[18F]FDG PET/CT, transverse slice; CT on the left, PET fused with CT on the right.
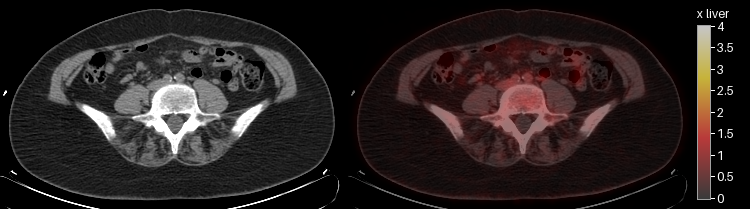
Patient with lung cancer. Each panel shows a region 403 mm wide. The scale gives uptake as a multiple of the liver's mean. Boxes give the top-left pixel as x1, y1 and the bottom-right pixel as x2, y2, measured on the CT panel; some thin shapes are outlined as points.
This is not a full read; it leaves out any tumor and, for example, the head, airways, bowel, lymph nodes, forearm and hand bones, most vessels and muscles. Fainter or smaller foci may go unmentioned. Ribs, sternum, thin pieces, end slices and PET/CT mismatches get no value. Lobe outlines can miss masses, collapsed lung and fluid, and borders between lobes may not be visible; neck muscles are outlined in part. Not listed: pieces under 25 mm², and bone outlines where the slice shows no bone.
Lower abdomen, at the iliac crests.
The left common iliac artery is at x1=174 y1=73 x2=183 y2=81. The right common iliac artery is at x1=163 y1=74 x2=171 y2=82. The right common iliac vein is at x1=150 y1=81 x2=159 y2=88. Left deep back muscles, x1=182 y1=135 x2=228 y2=163, mean uptake 0.3 times the liver's. Right deep back muscles x1=115 y1=130 x2=169 y2=165: mean uptake 0.3 times the liver's. The left psoas is at x1=195 y1=80 x2=225 y2=111, mean uptake 0.3 times the liver's. Right psoas, x1=116 y1=85 x2=147 y2=113, mean uptake 0.4 times the liver's. Left ilium: outline 259,104 262,105 260,111 239,135 233,129 237,121 243,114. Right ilium: outline 85,107 88,107 89,108 91,108 93,110 98,112 102,115 101,114 99,116 99,117 100,118 100,119 105,123 105,130 108,134 108,137 107,137 106,136 106,135 104,133 103,130 98,125 98,124 89,115 88,115 85,112. The vertebra is at outline 170,85 190,88 201,112 218,115 216,119 199,124 193,129 186,129 177,143 175,153 163,129 133,118 148,113 154,95, mean uptake 0.8 times the liver's.